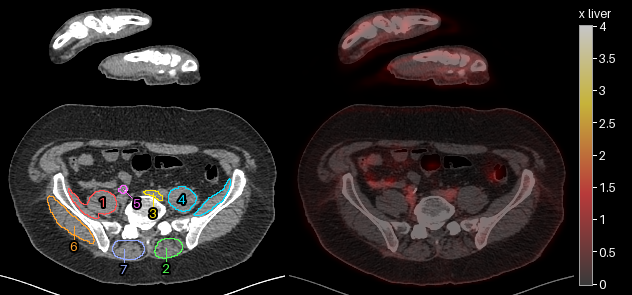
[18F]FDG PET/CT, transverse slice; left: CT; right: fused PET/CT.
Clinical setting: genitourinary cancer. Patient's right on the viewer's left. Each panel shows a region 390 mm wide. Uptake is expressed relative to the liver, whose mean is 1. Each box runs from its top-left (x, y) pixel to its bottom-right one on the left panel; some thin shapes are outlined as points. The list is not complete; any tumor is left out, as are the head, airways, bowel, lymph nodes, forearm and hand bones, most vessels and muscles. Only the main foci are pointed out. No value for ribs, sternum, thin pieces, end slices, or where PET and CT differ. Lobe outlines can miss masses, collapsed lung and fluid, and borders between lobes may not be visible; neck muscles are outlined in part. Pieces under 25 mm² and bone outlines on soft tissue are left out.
Pelvis.
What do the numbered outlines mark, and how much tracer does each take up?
1: right iliopsoas, mean uptake 0.1 times the liver's
2: left deep back muscles, mean uptake 0.1 times the liver's
3: left iliac vein
4: left psoas and iliacus, mean uptake 0.1 times the liver's
5: right iliac artery
6: right gluteus medius, mean uptake 0.1 times the liver's
7: right deep back muscles, mean uptake 0.1 times the liver's
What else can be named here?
Left iliac artery: (159, 189) to (167, 195)
Right iliac vein: (116, 194) to (126, 203)
Left gluteus medius: outline (245, 188) (248, 188) (248, 201) (238, 222) (222, 236) (210, 241) (202, 241) (201, 235) (208, 224) (233, 203); mean uptake 0.1 times the liver's
Left ilium: outline (235, 169) (240, 170) (245, 179) (241, 193) (208, 220) (200, 231) (196, 244) (190, 249) (185, 239) (189, 233) (188, 227) (192, 222) (191, 219) (210, 213) (224, 200) (230, 189); mean uptake 0.3 times the liver's
Right ilium: outline (59, 172) (63, 176) (65, 189) (71, 202) (84, 216) (101, 225) (109, 240) (108, 249) (105, 251) (99, 247) (91, 229) (54, 193) (54, 177); mean uptake 0.2 times the liver's
Sacrum: (158, 218) to (189, 232) and (103, 222) to (121, 233) and (123, 223) to (147, 233); mean uptake 0.1 times the liver's
Vertebra: (125, 196) to (165, 222) and (161, 230) to (167, 234) and (126, 233) to (136, 237); mean uptake 0.1 times the liver's